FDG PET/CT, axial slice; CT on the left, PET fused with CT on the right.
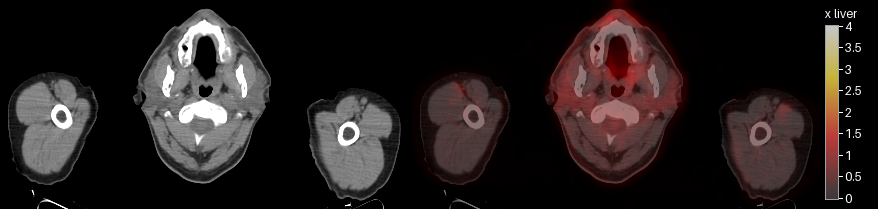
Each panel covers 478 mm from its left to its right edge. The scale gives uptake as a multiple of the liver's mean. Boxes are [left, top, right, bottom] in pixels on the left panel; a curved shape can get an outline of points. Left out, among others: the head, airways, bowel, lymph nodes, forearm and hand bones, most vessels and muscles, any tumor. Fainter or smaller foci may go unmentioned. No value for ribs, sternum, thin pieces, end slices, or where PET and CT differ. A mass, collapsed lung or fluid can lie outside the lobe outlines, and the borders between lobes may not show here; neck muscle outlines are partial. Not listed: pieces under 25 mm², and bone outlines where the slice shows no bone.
Level of the upper cervical spine.
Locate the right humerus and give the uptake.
At [51, 104, 71, 127]; mean uptake 0.2 times the liver's.
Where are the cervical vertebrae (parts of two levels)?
At [179, 100, 226, 122] and [196, 105, 210, 117] and [164, 111, 170, 116].
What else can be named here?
Left humerus: [338, 121, 359, 145]; mean uptake 0.3 times the liver's